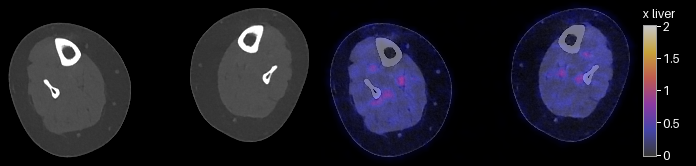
[18F]FDG PET/CT, axial view (bone window); CT on the left, PET fused with CT on the right.
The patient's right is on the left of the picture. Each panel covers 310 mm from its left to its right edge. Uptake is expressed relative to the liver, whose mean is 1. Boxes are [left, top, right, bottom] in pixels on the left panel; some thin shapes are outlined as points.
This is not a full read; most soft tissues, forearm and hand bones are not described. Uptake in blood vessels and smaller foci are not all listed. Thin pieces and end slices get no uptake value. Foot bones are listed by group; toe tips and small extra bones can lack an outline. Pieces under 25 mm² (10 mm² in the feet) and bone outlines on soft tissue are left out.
Lower legs.
On this slice:
Left fibula: [263, 65, 277, 84]
Right fibula: [43, 79, 59, 98]
Left tibia: [238, 24, 263, 54]; mean uptake 0.1 times the liver's
Right tibia: [54, 36, 81, 67]; mean uptake 0.1 times the liver's